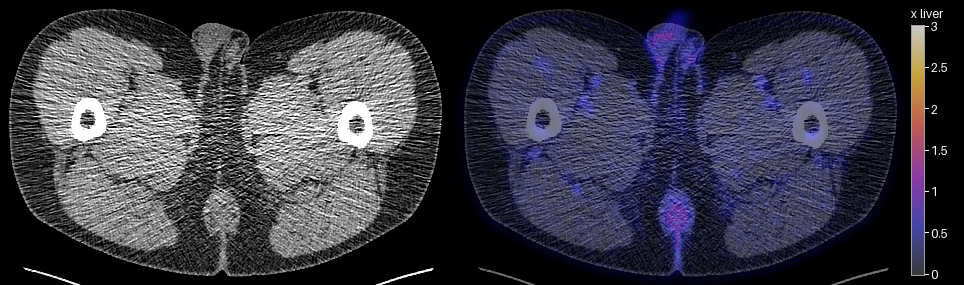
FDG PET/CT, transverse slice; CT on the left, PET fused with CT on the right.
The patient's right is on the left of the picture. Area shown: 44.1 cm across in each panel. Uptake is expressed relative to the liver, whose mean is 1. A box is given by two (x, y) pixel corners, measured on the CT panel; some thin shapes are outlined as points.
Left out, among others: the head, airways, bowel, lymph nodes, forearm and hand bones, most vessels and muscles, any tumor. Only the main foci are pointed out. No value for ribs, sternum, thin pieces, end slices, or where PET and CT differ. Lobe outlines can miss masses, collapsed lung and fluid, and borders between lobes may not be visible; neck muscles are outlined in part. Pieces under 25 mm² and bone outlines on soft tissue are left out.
Level of the upper thighs, below the pelvic bones.
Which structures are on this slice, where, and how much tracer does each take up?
The left gluteus maximus is at (274, 163)-(377, 252), mean uptake 0.2 times the liver's. Right gluteus maximus, (60, 162)-(172, 246), mean uptake 0.2 times the liver's. The left femur is at (337, 100)-(373, 148), mean uptake 0.2 times the liver's. Right femur (71, 97)-(106, 141): mean uptake 0.2 times the liver's.